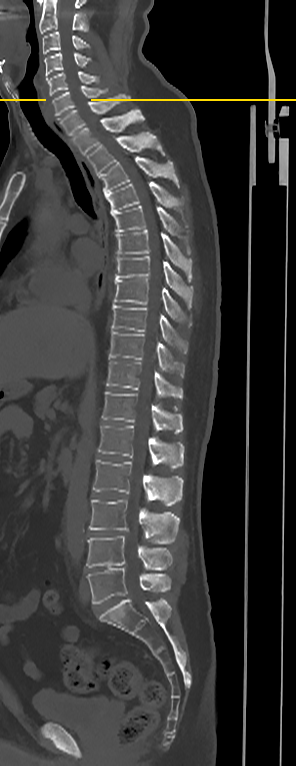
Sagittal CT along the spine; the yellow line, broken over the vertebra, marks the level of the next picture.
Level: C6.
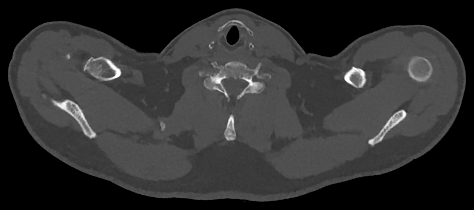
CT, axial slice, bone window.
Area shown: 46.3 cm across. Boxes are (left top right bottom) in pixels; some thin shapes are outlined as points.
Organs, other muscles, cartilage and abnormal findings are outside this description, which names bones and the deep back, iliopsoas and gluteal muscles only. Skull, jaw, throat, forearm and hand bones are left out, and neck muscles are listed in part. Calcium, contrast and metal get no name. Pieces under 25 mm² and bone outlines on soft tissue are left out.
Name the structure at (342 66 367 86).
Left clavicle.
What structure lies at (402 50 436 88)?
Left humerus.
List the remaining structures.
Part of C7: (225 107 235 140) and (250 82 264 86)
Right scapula: outline 67,101 80,107 98,141 88,140 81,125 56,103 63,104 and (59 53 70 66)
Left paraspinal muscles (part): (239 102 268 143)
Right clavicle: (85 58 124 80)
C6: (200 59 270 80) and (204 79 222 91) and (245 87 264 92)
Right paraspinal muscles (part): (198 103 221 135)
Left scapula: outline 400,110 405,113 405,117 391,128 382,138 381,143 368,147 371,139 379,134 386,121